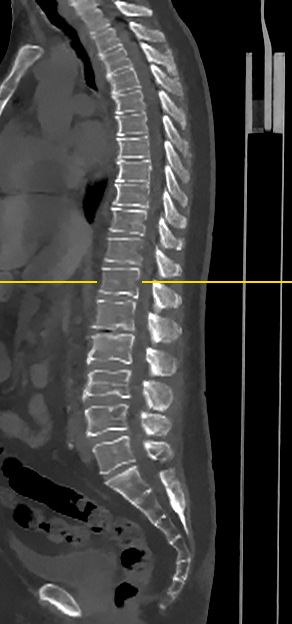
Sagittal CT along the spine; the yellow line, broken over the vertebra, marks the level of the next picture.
The line crosses the T12 vertebral body.
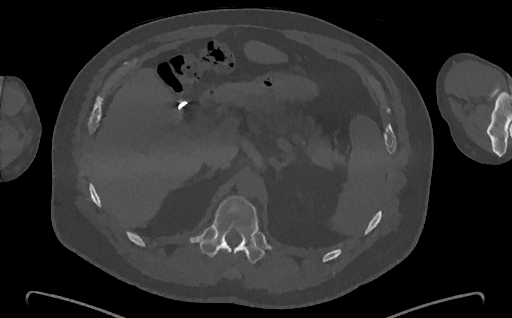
CT, axial slice, bone window.
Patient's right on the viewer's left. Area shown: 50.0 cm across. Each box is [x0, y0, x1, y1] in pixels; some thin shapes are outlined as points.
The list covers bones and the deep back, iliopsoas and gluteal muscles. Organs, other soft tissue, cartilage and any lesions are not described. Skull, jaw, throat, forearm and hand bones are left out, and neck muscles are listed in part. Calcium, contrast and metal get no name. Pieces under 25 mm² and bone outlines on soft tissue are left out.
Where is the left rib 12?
At [255, 233, 271, 248].
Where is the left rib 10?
At [365, 211, 380, 234].
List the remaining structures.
Right paraspinal muscles: [135, 246, 227, 282]
Left humerus: [487, 91, 511, 155]
Right rib 12: [189, 227, 214, 242]
Right rib 9: [87, 95, 102, 133]
T12: [199, 196, 264, 262]
Right rib 11: [126, 231, 144, 246]
Left rib 11: [322, 249, 340, 261]
Left paraspinal muscles: [238, 255, 317, 290]
Right rib 10: [89, 183, 100, 207]
Left rib 9: [385, 123, 396, 153]